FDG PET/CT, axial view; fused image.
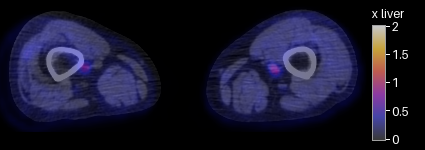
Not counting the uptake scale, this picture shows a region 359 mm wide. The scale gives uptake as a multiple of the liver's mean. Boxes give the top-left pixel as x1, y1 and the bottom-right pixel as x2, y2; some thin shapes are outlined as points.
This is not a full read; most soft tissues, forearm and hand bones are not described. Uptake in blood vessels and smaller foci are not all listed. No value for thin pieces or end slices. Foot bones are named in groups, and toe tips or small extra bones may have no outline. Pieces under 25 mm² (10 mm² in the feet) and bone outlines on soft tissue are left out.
Thigh level.
[{"structure": "left femur", "location": "x1=283 y1=46 x2=315 y2=79", "uptake": "about 0.1 x liver"}, {"structure": "right femur", "location": "x1=46 y1=47 x2=83 y2=81", "uptake": "about 0.2 x liver"}]